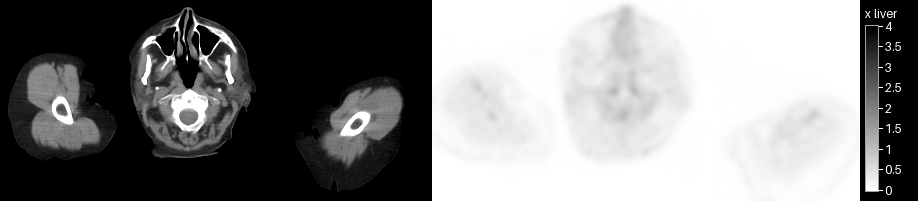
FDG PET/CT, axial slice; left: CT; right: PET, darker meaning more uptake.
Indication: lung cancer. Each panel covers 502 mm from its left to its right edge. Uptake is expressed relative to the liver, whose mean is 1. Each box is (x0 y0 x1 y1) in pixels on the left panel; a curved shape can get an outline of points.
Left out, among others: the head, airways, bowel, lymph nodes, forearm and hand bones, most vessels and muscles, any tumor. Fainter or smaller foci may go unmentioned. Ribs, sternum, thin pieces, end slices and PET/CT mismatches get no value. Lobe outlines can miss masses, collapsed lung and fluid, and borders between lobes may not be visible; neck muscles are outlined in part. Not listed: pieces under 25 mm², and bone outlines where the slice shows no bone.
Level of the upper cervical spine.
| Structure | Location | Uptake |
|---|---|---|
| left humerus | (341 111 370 136) | mean uptake 0.4 times the liver's |
| right humerus | (52 96 72 123) | mean uptake 0.5 times the liver's |
| cervical vertebrae (parts of two levels) | (160 90 217 108) and (173 96 204 132) | - |